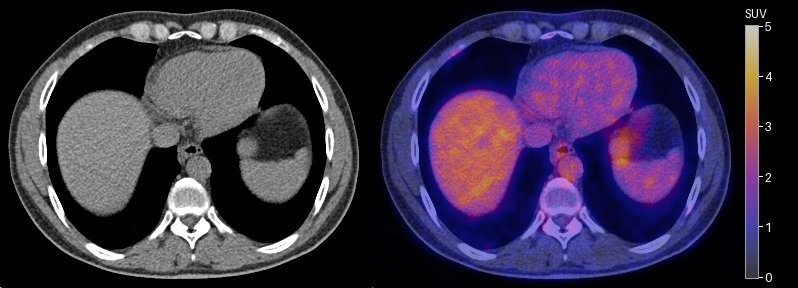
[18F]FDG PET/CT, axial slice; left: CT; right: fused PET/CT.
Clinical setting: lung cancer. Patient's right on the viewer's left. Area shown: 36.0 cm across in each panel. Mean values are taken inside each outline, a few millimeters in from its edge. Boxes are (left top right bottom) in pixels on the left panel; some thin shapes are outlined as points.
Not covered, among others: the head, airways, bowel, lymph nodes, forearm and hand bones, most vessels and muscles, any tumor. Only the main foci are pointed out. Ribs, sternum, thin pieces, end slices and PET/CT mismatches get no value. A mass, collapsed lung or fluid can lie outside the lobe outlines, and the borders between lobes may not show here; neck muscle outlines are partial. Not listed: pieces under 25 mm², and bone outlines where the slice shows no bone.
Lower chest and upper abdomen.
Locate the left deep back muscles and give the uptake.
At (196 234 249 264); SUVmean 0.7.
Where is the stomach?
At (241 142 254 155).
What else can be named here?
Right middle lobe: (46 39 155 130); SUVmean 0.4
Left ventricle: (223 57 259 107); SUVmean 2.1
Left lower lobe: outline 275,56 291,63 314,91 322,114 325,164 316,196 303,221 283,238 258,241 232,227 216,207 212,198 212,162 203,145 255,116 254,124 243,131 235,145 243,184 264,202 283,203 297,195 312,165 312,136 306,117 289,102 261,107 267,82 264,62; SUVmean 0.6
Right atrium: (160 109 174 118)
Spleen: (246 149 306 198); SUVmean 2.1
Left ribs: (275 37 283 45) and (313 79 326 110) and (326 129 332 159) and (313 179 328 215) and (208 207 232 234) and (256 236 296 252)
Right deep back muscles: (138 237 188 264); SUVmean 0.7
Right lower lobe: outline 53,128 55,159 63,185 78,205 95,216 111,216 122,211 132,199 150,151 175,146 179,172 169,182 159,218 146,235 125,247 109,249 76,229 50,178 47,131; SUVmean 0.7
Aorta: (186 156 211 179); SUVmean 2.4
Inferior vena cava: (152 123 179 147); SUVmean 1.9
Right ventricle: (155 51 232 113); SUVmean 2.0
Vertebrae (parts of two levels): (176 179 195 185) and (170 205 208 215) and (195 219 208 229) and (172 220 186 229) and (172 226 209 247)
Right ribs: (39 73 55 110) and (39 134 46 165) and (49 188 68 227) and (149 211 172 240) and (87 245 123 259)
Myocardium: (196 51 266 133); SUVmean 1.9
Left upper lobe: outline 247,36 257,37 282,49 305,76 282,56 275,55 264,61 263,56 251,48 235,44 236,40
Liver: (58 91 148 210); SUVmean 2.9
Sternum: (171 32 198 37)